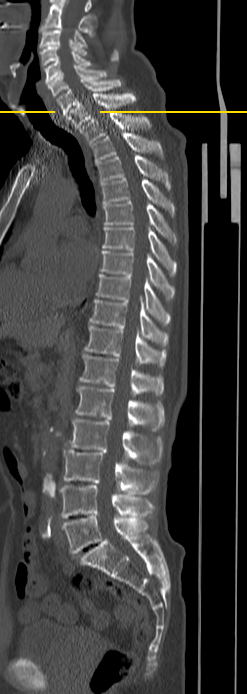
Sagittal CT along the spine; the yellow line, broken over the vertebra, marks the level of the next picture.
The line runs through the body of T1.
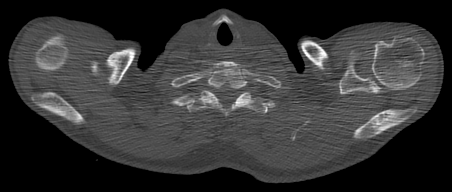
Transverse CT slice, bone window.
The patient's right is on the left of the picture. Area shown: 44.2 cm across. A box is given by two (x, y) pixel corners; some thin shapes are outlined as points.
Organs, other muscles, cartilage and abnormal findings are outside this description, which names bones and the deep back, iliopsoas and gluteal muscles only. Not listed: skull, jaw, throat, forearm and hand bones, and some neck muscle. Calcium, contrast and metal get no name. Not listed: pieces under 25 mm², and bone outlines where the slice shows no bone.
Labeled structures:
Part of C7: (214, 62)-(238, 69)
T1 vertebra: (208, 70)-(246, 87)
Part of T2: (231, 93)-(267, 113) and (187, 91)-(218, 110)
Left 1st rib: (255, 74)-(279, 87)
Left 2nd rib: (265, 100)-(275, 107)
Right 1st rib: (171, 73)-(204, 86)
Right 2nd rib: (171, 95)-(193, 106)
Left clavicle: (301, 40)-(327, 71)
Right clavicle: (104, 47)-(135, 84)
Left humerus: (372, 36)-(424, 89)
Right humerus: (33, 33)-(69, 76)
Left scapula: (338, 51)-(384, 94) and (353, 108)-(414, 139)
Right scapula: (33, 89)-(84, 124) and (73, 60)-(105, 83)
Left deep back muscles: (231, 110)-(259, 142)
Right deep back muscles: (188, 110)-(219, 138)